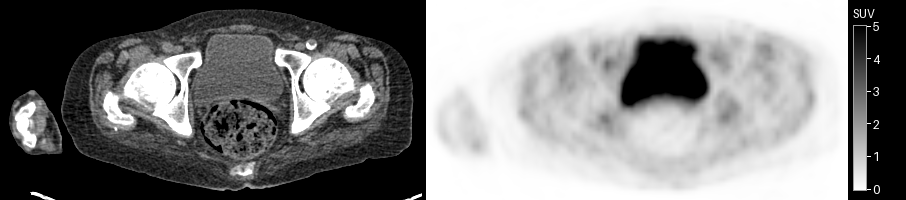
[18F]FDG PET/CT, axial slice; left: CT; right: PET, darker meaning more uptake.
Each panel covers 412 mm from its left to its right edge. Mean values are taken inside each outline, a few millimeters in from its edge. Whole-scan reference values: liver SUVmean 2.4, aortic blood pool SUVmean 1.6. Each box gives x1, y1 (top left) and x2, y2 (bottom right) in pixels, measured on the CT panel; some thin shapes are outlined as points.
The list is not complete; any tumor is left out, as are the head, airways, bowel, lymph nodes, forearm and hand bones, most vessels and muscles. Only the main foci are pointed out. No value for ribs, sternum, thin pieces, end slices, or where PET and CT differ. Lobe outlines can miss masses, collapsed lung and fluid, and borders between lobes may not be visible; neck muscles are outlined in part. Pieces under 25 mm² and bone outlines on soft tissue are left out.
The slice passes through the pelvis.
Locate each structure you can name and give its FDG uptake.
Urinary bladder x1=194 y1=35 x2=283 y2=99: peak above SUV 5, the top of the scale. Left femoral artery at x1=306 y1=39 x2=317 y2=49. Right femoral artery: x1=163 y1=42 x2=171 y2=52. The left external iliac or femoral vein is at x1=295 y1=42 x2=305 y2=50. Right external iliac or femoral vein: x1=172 y1=45 x2=182 y2=53. Left gluteus maximus, outline 372,119 377,120 377,127 359,143 286,166 275,164 281,151 301,140, SUVmean 1.1. Right gluteus maximus x1=109 y1=133 x2=208 y2=163: SUVmean 0.9. Left iliopsoas x1=323 y1=42 x2=346 y2=58: SUVmean 1.9. Right iliopsoas x1=130 y1=45 x2=152 y2=59: SUVmean 2.1. Left acetabulum, superior pubic ramus and ischium outline 276,48 309,56 311,64 307,64 298,76 298,87 303,93 306,90 316,99 323,100 329,107 300,132 292,132 295,116 292,76 275,61: SUVmean 1.8. The right acetabulum, superior pubic ramus and ischium are at x1=153 y1=51 x2=202 y2=135, SUVmean 1.8. Coccyx or lowest sacrum: x1=232 y1=164 x2=252 y2=175. The left femur is at x1=303 y1=57 x2=374 y2=118, SUVmean 1.2. Right femur, x1=103 y1=62 x2=175 y2=126, SUVmean 1.3.